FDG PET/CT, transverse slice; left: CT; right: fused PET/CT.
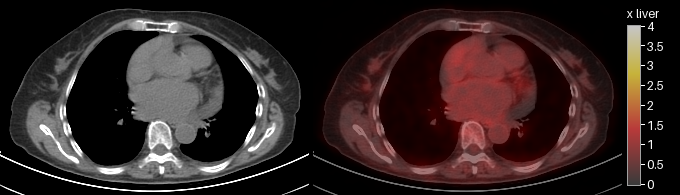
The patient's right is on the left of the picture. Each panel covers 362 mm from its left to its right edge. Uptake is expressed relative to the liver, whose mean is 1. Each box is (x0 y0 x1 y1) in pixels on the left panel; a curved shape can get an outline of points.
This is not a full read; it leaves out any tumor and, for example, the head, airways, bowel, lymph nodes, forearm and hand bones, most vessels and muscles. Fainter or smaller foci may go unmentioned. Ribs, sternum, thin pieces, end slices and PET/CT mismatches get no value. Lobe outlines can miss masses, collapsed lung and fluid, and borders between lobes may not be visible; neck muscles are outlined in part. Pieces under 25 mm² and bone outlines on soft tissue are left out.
Thoracic level.
| Structure | Location | Uptake |
|---|---|---|
| left lower lobe | (181 110 254 163) | mean uptake 0.3 times the liver's |
| right lower lobe | (67 100 145 164) | mean uptake 0.3 times the liver's |
| right middle lobe | (67 41 138 107) | mean uptake 0.3 times the liver's |
| left upper lobe | outline 195,36 215,41 242,63 257,90 254,113 247,109 219,112 225,102 222,68 212,49 | mean uptake 0.2 times the liver's |
| right upper lobe | (94 31 156 52) | - |
| left atrium | (138 81 196 117) | mean uptake 0.8 times the liver's |
| right atrium | (129 45 154 80) | mean uptake 1.0 times the liver's |
| right ventricle | (183 46 210 68) | mean uptake 0.8 times the liver's |
| aorta | (155 50 184 75) and (175 123 195 144) | mean uptake 0.8 times the liver's |
| left deep back muscles | (165 163 192 175) | - |
| right deep back muscles | (132 163 157 175) | - |
| left scapula | (248 125 274 151) | - |
| right scapula | (40 125 78 162) | - |
| sternum | (142 22 172 31) | - |
| vertebrae (parts of two levels) | (148 122 171 148) and (138 153 181 167) and (160 166 163 173) | mean uptake 1.0 times the liver's |
| right ribs | (66 75 75 96) and (60 107 65 119) and (64 124 70 135) and (71 142 82 156) and (100 168 123 173) | - |
| left ribs | (240 59 252 73) and (258 86 264 98) and (256 105 261 117) and (244 127 254 145) and (200 162 228 172) | - |